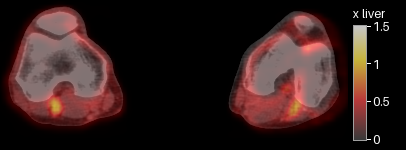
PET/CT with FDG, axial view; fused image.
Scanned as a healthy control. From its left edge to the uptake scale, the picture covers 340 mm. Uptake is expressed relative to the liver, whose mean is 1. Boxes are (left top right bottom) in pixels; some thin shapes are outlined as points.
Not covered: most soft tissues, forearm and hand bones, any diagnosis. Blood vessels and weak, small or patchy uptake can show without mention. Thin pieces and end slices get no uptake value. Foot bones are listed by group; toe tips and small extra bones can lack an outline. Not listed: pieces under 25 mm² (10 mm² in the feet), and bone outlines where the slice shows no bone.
Level of the knees.
Anatomy and uptake:
Left femur: (244 34 331 107); about 0.1 x liver
Right femur: (16 32 106 101); about 0.1 x liver
Left kneecap: (293 16 313 32)
Right kneecap: (37 12 76 34); about 0.2 x liver